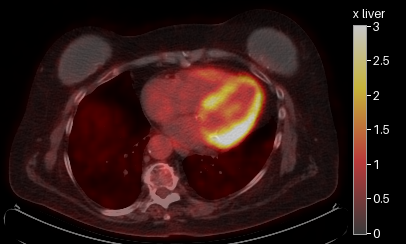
18F-FDG PET/CT, transverse slice; fused image.
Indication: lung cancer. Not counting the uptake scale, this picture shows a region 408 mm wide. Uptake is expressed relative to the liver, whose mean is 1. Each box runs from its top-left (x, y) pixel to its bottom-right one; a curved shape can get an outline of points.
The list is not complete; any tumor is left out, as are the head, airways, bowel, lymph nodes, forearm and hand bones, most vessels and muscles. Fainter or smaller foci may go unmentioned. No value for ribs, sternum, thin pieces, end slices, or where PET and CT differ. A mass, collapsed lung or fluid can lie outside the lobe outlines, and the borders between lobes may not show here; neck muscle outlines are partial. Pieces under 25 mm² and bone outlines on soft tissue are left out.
The slice passes through the chest.
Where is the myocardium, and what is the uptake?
Outline (236, 78) (248, 79) (258, 87) (260, 104) (256, 118) (239, 141) (226, 147) (210, 146) (206, 141) (227, 138) (242, 126) (253, 106) (253, 89) (246, 84) (237, 84) (194, 113) (190, 106) (217, 86); mean uptake 2.4 times the liver's.
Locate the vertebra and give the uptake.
At (139, 163) to (179, 211); mean uptake 0.6 times the liver's.
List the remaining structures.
Left ventricle: (194, 85) to (253, 140); mean uptake 1.3 times the liver's
Left lower lobe: (184, 146) to (267, 198); mean uptake 0.4 times the liver's
Right atrium: (140, 77) to (187, 122); mean uptake 0.7 times the liver's
Right lower lobe: (69, 105) to (148, 209); mean uptake 0.4 times the liver's
Left deep back muscles: (170, 203) to (207, 218); mean uptake 0.4 times the liver's
Right ventricle: (171, 68) to (235, 106); mean uptake 0.9 times the liver's
Left ribs: (250, 66) to (270, 83) and (275, 86) to (283, 99) and (279, 105) to (284, 119) and (274, 133) to (280, 147) and (239, 170) to (265, 194)
Left upper lobe: (241, 122) to (275, 153)
Right deep back muscles: (134, 205) to (161, 220); mean uptake 0.4 times the liver's
Left atrium: (166, 118) to (205, 146); mean uptake 0.7 times the liver's
Right middle lobe: (80, 73) to (144, 118); mean uptake 0.1 times the liver's
Aorta: (148, 135) to (171, 159); mean uptake 0.8 times the liver's
Right ribs: (98, 71) to (115, 84) and (74, 91) to (84, 103) and (66, 118) to (71, 134) and (64, 155) to (73, 181) and (102, 201) to (138, 215)